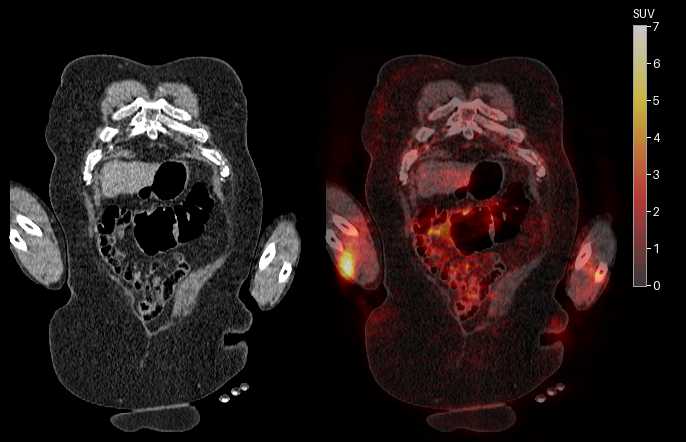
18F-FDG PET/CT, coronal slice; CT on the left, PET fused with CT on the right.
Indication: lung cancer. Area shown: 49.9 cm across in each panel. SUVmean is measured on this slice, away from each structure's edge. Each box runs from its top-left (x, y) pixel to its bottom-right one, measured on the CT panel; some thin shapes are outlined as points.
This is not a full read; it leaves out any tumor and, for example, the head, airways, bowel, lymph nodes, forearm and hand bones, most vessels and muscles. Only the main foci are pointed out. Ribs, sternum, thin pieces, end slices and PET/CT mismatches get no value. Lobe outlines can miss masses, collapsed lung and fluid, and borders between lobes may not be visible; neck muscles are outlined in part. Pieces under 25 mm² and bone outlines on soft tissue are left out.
The plane lies in the front part of the trunk.
[{"structure": "liver", "location": "(99, 161) to (160, 198)", "uptake": "SUVmean 1.2"}, {"structure": "stomach", "location": "(136, 157) to (189, 199)", "uptake": "SUVmean 0.3"}, {"structure": "sternum", "location": "(140, 99) to (160, 138)"}, {"structure": "left rib", "location": "(200, 129) to (206, 139)"}]
Focal uptake in or next to an elbow, forearm or hand, at (23, 251) to (37, 278): peak above SUV 7, the top of the scale.